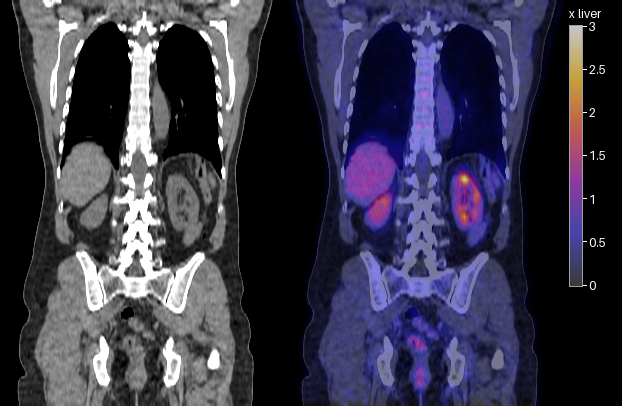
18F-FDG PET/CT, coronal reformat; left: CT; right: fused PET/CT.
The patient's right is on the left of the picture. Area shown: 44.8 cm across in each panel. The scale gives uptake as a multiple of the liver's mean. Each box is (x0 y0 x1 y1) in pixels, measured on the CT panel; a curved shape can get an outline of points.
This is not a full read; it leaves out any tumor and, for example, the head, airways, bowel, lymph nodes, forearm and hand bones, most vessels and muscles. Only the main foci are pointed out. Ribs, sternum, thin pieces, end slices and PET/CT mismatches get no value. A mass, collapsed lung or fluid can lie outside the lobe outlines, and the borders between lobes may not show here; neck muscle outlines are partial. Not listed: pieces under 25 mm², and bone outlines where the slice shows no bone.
The plane lies in the back part of the trunk.
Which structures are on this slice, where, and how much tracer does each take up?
Anatomy and uptake:
Left kidney: (166 175 199 230); about 1.3 x liver
Right kidney: (80 194 107 227); about 1.3 x liver
Liver: (62 144 110 205); mean uptake on this slice 1.1 times the whole liver's mean
Lower lobe of the left lung: (157 28 220 174); about 0.2 x liver
Lower lobe of the right lung: (63 56 129 168); about 0.3 x liver
Upper lobe of the left lung: (174 25 180 27)
Upper lobe of the right lung: (78 22 127 65); about 0.2 x liver
Spleen: (209 175 214 186)
Aorta: (153 81 170 140); about 0.7 x liver
Left paraspinal muscles: (147 0 163 24); about 0.4 x liver
Right paraspinal muscles: (124 3 140 24); about 0.3 x liver
Left gluteus maximus: (210 315 231 349) and (191 384 213 405); about 0.2 x liver
Right gluteus maximus: (39 294 82 405); about 0.3 x liver
Left gluteus medius: (188 262 224 333); about 0.3 x liver
Right gluteus medius: (58 256 85 314); about 0.3 x liver
Left iliac bone: (166 253 204 311); about 0.5 x liver
Left pelvic bone: (163 337 180 386); about 0.2 x liver
Right iliac bone: (76 253 102 308); about 0.6 x liver
Right pelvic bone: (93 337 108 386); about 0.2 x liver
Sacrum: (97 265 173 305); about 0.5 x liver
Left femur: (208 350 218 368)
Left humerus: (232 0 238 5)
Left scapula: outline 223,0 231,0 230,5 233,9 226,28 234,75 234,96 230,108 226,108 230,93 226,44 221,31 217,27 211,27 206,21 206,19 219,18 224,5; about 0.3 x liver
Right scapula: outline 44,0 60,0 59,11 61,18 65,22 74,22 77,25 77,27 68,30 61,37 56,75 55,105 51,105 51,75 59,46 59,25 54,12 45,5; about 0.3 x liver
Vertebrae (parts of 16 levels): (143 12 145 18) and (138 19 150 27) and (128 25 138 33) and (147 28 155 33) and (132 44 151 58) and (132 59 149 74) and (131 72 148 86) and (130 87 148 102) and (130 103 149 118) and (128 116 149 133) and (126 134 150 149) and (126 153 131 165) and (145 153 152 165) and (144 172 151 186) and (122 175 133 186) and outline 128,191 130,191 133,203 134,200 143,200 146,191 149,191 151,197 155,197 155,202 147,203 144,221 140,208 137,209 134,221 130,221 130,203 114,202 114,197 125,197 and (124 212 160 239) and (113 219 116 224) and (122 234 127 243) and (125 234 152 258) and (156 240 164 246) and (110 250 130 264) and (141 250 161 268); about 0.7 x liver
Right ribs: (118 25 126 30) and (75 41 82 55) and (128 41 133 46) and (129 53 131 58) and (70 69 73 80) and (66 87 70 99) and (63 106 67 118) and (60 122 64 133) and (59 141 62 152) and (121 156 124 165) and (57 169 59 177) and (59 200 62 211)
Left ribs: (160 22 170 30) and (200 31 211 46) and (152 41 157 49) and (212 56 217 68) and (215 75 220 86) and (216 94 221 105) and (218 112 221 127) and (218 137 222 149) and (152 153 157 165) and (222 169 224 177) and (218 206 222 211)
On PET there is increased uptake at (177 175 184 183) and (178 212 181 218), in or next to the left kidney (highest among them: peak above the display maximum of 3 x liver).